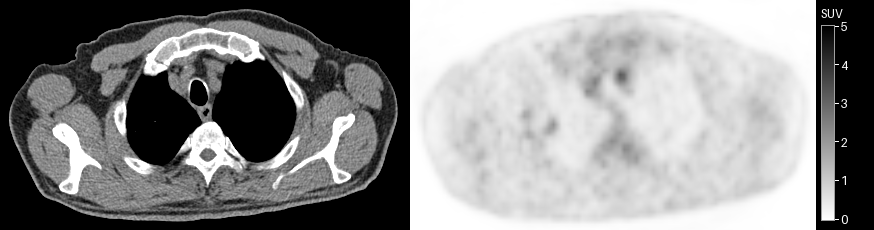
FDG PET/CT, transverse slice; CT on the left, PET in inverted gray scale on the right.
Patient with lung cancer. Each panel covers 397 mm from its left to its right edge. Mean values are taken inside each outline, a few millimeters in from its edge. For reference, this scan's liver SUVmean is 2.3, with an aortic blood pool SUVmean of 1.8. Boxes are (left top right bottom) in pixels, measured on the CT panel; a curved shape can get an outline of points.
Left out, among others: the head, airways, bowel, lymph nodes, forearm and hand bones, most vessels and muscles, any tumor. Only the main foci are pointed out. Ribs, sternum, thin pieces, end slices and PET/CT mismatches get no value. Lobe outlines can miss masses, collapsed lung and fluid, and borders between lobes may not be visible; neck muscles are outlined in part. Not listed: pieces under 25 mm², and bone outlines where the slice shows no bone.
Chest.
Anatomy and uptake:
Upper lobe of the left lung: (213 61 295 160); mean SUV 0.4, well below the liver
Upper lobe of the right lung: (128 74 199 162); mean SUV 0.5, well below the liver
Left paraspinal muscles: (213 168 242 194); mean SUV 0.8
Right paraspinal muscles: (171 168 202 194); mean SUV 0.9
Left scapula: outline 349,114 354,116 354,120 339,136 334,160 337,167 349,174 349,178 336,182 323,158 313,159 294,170 328,143 334,120; mean SUV 0.9
Right scapula: outline 59,123 65,123 75,131 82,148 99,166 83,168 74,193 60,188 69,173 70,151 53,134 53,128; mean SUV 0.9
Sternum: (174 28 231 55)
Vertebra: (182 123 241 180); mean SUV 1.7
Right ribs: (145 53 168 74) and (114 103 125 134) and (182 140 189 149) and (125 158 152 173)
Left ribs: (242 40 264 60) and (283 74 302 108) and outline 296,138 295,148 281,164 270,168 257,167 272,160 and (226 139 242 160)